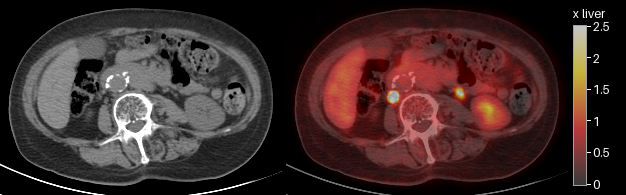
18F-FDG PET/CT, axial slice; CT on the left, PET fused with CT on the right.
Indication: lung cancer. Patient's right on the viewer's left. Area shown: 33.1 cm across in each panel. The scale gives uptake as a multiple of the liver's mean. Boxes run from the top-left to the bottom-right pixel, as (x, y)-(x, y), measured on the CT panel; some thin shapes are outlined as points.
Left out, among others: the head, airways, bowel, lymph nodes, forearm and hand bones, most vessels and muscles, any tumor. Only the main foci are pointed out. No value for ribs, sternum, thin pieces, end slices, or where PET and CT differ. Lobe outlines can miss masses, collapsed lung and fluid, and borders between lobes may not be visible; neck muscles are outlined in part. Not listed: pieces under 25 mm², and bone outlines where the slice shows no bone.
Abdominal level.
Anatomy and uptake:
- Gallbladder: (80, 39)-(103, 56)
- Left kidney: (185, 95)-(224, 129); about 1.1 x liver
- Liver: (38, 48)-(80, 128); here 1.0 times the whole liver's mean
- Aorta: (107, 75)-(128, 92); about 0.7 x liver
- Left paraspinal muscles: (147, 131)-(194, 161); about 0.3 x liver
- Right paraspinal muscles: (82, 144)-(139, 167); about 0.4 x liver
- Left psoas muscle: (159, 98)-(183, 121); about 0.3 x liver
- Right psoas muscle: (97, 105)-(111, 131); about 0.4 x liver
- Vertebra: outline (126, 94) (145, 97) (151, 105) (148, 116) (150, 120) (160, 126) (141, 137) (147, 159) (145, 163) (141, 161) (138, 142) (132, 135) (125, 142) (114, 139) (101, 144) (117, 133) (119, 127) (114, 117) (114, 106); about 0.6 x liver
Further areas of uptake in the abdomen or pelvis: (102, 91)-(112, 102) and (171, 90)-(176, 95); highest among them: peak above the display maximum of 2.5 x liver.